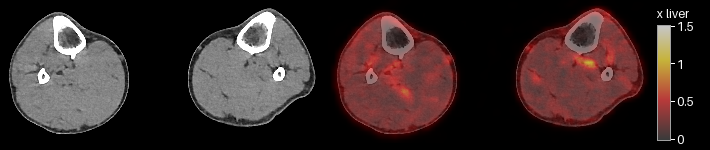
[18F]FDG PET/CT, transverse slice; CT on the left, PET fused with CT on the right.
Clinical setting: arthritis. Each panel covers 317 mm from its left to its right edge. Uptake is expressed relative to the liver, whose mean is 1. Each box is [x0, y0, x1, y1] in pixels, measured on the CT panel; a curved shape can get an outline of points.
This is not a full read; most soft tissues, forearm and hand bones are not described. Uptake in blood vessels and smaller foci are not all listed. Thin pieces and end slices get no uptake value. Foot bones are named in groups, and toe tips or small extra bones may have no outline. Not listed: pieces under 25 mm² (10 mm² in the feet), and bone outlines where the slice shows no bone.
The slice passes through the lower legs.
[{"structure": "left fibula", "location": "[274, 67, 285, 81]"}, {"structure": "right fibula", "location": "[37, 68, 49, 83]"}, {"structure": "left tibia", "location": "[237, 10, 274, 53]", "uptake": "about 0.1 x liver"}, {"structure": "right tibia", "location": "[53, 15, 86, 57]", "uptake": "about 0.1 x liver"}]